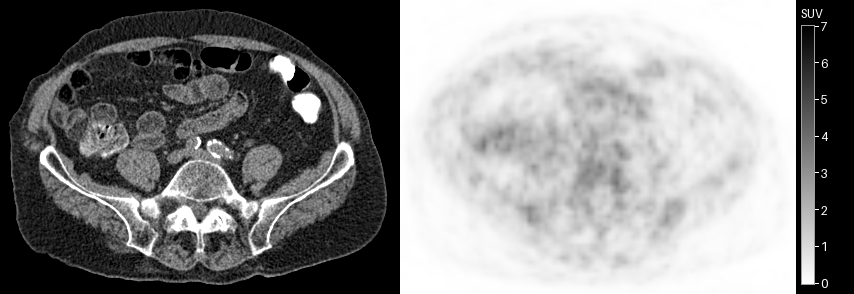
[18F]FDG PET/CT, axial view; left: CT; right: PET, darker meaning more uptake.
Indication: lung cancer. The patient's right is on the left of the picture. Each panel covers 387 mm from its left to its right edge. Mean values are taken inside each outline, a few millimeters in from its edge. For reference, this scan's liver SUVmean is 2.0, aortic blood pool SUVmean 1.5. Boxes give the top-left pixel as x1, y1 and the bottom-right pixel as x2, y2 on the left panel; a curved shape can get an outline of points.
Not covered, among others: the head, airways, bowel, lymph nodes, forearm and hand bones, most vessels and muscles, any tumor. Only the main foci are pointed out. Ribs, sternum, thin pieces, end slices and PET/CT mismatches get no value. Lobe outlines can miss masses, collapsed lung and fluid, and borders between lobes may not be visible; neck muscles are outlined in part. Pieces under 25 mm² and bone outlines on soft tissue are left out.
Pelvic level.
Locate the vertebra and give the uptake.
At x1=161 y1=159 x2=245 y2=205 and outline 186,210 190,210 197,224 214,212 225,227 202,233 202,251 197,251 196,232 175,229; SUVmean about 2.5.
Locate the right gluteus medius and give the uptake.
Outline 41,170 77,195 110,210 125,227 123,234 111,234 61,208 44,189; SUVmean about 0.8.
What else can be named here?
Right common iliac vein: x1=168 y1=150 x2=183 y2=163
Right gluteus maximus: x1=101 y1=239 x2=127 y2=254
Right common iliac artery: x1=184 y1=136 x2=200 y2=149
Left common iliac vein: x1=188 y1=150 x2=220 y2=165
Right ilium: outline 47,146 53,146 68,172 87,189 103,195 136,199 137,214 157,235 151,255 128,245 128,227 114,209 71,188 41,163 41,152; SUVmean about 1.5
Left ilium: outline 341,141 347,142 353,153 353,163 347,171 292,203 271,227 268,235 270,248 252,254 248,236 260,217 261,204 266,199 294,195 311,186 328,171; SUVmean about 1.5
Right psoas: x1=118 y1=149 x2=157 y2=185; SUVmean about 1.8
Sacrum: x1=141 y1=198 x2=160 y2=217 and x1=240 y1=201 x2=257 y2=218
Left deep back muscles: x1=209 y1=235 x2=245 y2=268; SUVmean about 0.9
Right deep back muscles: x1=158 y1=232 x2=193 y2=268; SUVmean about 1.0
Left gluteus medius: outline 349,172 353,173 353,183 347,197 336,209 290,237 275,237 275,227 283,216; SUVmean about 0.7
Left common iliac artery: x1=208 y1=139 x2=234 y2=158; SUVmean about 2.7, above the liver
Left psoas: x1=241 y1=146 x2=279 y2=185; SUVmean about 1.3
Right iliacus: x1=80 y1=176 x2=125 y2=194
Left iliacus: outline 329,147 333,147 333,154 324,174 304,188 271,194 272,190 311,166; SUVmean about 1.0